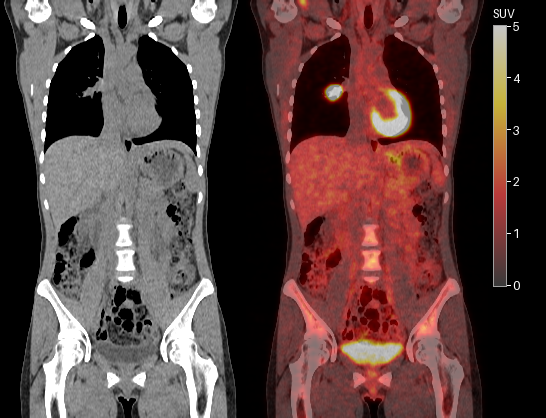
FDG PET/CT, coronal reformat; left: CT; right: fused PET/CT.
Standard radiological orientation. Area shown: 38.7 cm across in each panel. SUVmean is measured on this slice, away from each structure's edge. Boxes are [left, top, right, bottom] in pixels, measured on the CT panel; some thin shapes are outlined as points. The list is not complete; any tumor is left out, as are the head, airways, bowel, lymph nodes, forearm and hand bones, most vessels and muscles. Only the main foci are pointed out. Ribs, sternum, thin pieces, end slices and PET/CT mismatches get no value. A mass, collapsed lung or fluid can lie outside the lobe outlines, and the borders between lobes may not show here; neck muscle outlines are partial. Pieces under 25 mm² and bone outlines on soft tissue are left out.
The plane lies in the middle of the trunk.
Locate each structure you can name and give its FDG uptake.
[{"structure": "urinary bladder", "location": "[96, 343, 155, 363]", "uptake": "peak above SUV 5, the top of the scale"}, {"structure": "liver", "location": "[44, 137, 123, 230] and [144, 141, 184, 149]", "uptake": "SUVmean 1.8"}, {"structure": "left lower lobe", "location": "[133, 111, 196, 153]", "uptake": "SUVmean 0.5"}, {"structure": "right lower lobe", "location": "[44, 105, 102, 149]", "uptake": "SUVmean 0.3"}, {"structure": "right middle lobe", "location": "[47, 84, 100, 113]", "uptake": "SUVmean 0.3 away from the focus"}, {"structure": "left upper lobe", "location": "[137, 36, 193, 117]", "uptake": "SUVmean 0.6"}, {"structure": "right upper lobe", "location": "[50, 36, 103, 85]", "uptake": "SUVmean 0.4"}, {"structure": "pancreas", "location": "[141, 180, 160, 198]", "uptake": "SUVmean 2.0"}, {"structure": "spleen", "location": "[183, 152, 196, 190]", "uptake": "SUVmean 1.7"}, {"structure": "stomach", "location": "[136, 146, 182, 188]", "uptake": "SUVmean 1.9"}, {"structure": "left thyroid lobe", "location": "[126, 0, 132, 20]"}, {"structure": "right thyroid lobe", "location": "[111, 0, 117, 23]"}, {"structure": "myocardium", "location": "outline 144,94 147,94 154,101 154,108 161,121 154,132 140,136 130,130 128,126 129,120 136,129 141,131 145,131 155,125 155,116 150,110 150,105 147,99 144,98", "uptake": "peak above SUV 5, the top of the scale"}, {"structure": "left atrium", "location": "[122, 94, 140, 119]"}, {"structure": "right atrium", "location": "[101, 92, 121, 128]", "uptake": "SUVmean 0.9"}, {"structure": "left ventricle", "location": "[131, 97, 154, 130]", "uptake": "SUVmean 3.5"}, {"structure": "aorta", "location": "[123, 157, 136, 213] and [115, 47, 136, 74] and [115, 77, 126, 93]", "uptake": "SUVmean 1.4"}, {"structure": "left iliac artery", "location": "[136, 276, 143, 291] and [146, 296, 151, 312]"}, {"structure": "right iliac artery", "location": "[96, 302, 102, 316] and [106, 283, 111, 295]"}, {"structure": "left iliac vein", "location": "[130, 277, 138, 290] and [150, 313, 156, 323]"}, {"structure": "right iliac vein", "location": "[109, 276, 114, 284] and [91, 317, 96, 327]"}, {"structure": "inferior vena cava", "location": "[103, 159, 118, 220] and [100, 124, 121, 149]", "uptake": "SUVmean 1.2"}, {"structure": "pulmonary artery", "location": "[120, 64, 140, 80]", "uptake": "SUVmean 1.1"}, {"structure": "left gluteus medius", "location": "[202, 294, 219, 351]", "uptake": "SUVmean 0.6"}, {"structure": "right gluteus medius", "location": "[29, 300, 46, 361]", "uptake": "SUVmean 0.7"}, {"structure": "left gluteus minimus", "location": "[192, 300, 208, 353]", "uptake": "SUVmean 0.6"}, {"structure": "right gluteus minimus", "location": "[43, 300, 58, 355]", "uptake": "SUVmean 0.7"}, {"structure": "left iliopsoas", "location": "outline 139,231 142,232 147,244 147,250 163,276 170,300 196,285 191,297 166,325 158,323 148,303 148,296 140,271 139,251 141,244", "uptake": "SUVmean 0.8"}, {"structure": "right iliopsoas", "location": "[56, 246, 107, 327]", "uptake": "SUVmean 0.8"}, {"structure": "left ilium and acetabulum", "location": "outline 202,277 209,279 213,290 203,295 194,307 190,319 190,331 193,334 193,338 192,340 177,340 173,344 169,344 166,347 166,361 164,361 160,351 164,332 192,297", "uptake": "SUVmean 1.6"}, {"structure": "left pubic bone", "location": "[133, 373, 145, 385]"}, {"structure": "right ilium and acetabulum", "location": "outline 42,279 47,279 62,305 84,328 89,343 88,361 85,361 86,351 82,344 77,344 72,340 61,342 59,338 59,317 56,314 56,309 47,297 40,295 37,291 38,283", "uptake": "SUVmean 1.5"}, {"structure": "right pubic bone", "location": "[106, 373, 118, 387]"}, {"structure": "left clavicle", "location": "[148, 15, 160, 27]"}, {"structure": "right clavicle", "location": "[81, 19, 93, 29]"}, {"structure": "left femur", "location": "[169, 339, 217, 417]", "uptake": "SUVmean 0.7"}, {"structure": "right femur", "location": "[43, 339, 82, 417]", "uptake": "SUVmean 0.7"}, {"structure": "left humerus", "location": "[191, 0, 215, 23]", "uptake": "SUVmean 0.5"}, {"structure": "right humerus", "location": "[26, 0, 50, 21]", "uptake": "SUVmean 0.6"}, {"structure": "vertebrae (parts of three levels)", "location": "[115, 225, 131, 245] and [115, 249, 133, 269] and [118, 276, 132, 280]"}, {"structure": "right ribs", "location": "[84, 34, 93, 40] and [64, 47, 70, 53] and [53, 64, 56, 70] and [46, 79, 49, 87] and [43, 96, 46, 104] and [42, 112, 45, 121] and [42, 129, 44, 141] and [40, 152, 42, 162] and [40, 174, 43, 183] and [44, 199, 47, 207]"}, {"structure": "left ribs", "location": "[148, 32, 156, 40] and [171, 47, 177, 55] and [186, 66, 191, 72] and [192, 81, 196, 87] and [194, 96, 196, 104] and [196, 111, 198, 117] and [196, 126, 199, 136] and [196, 144, 198, 155] and [199, 165, 201, 173] and [199, 191, 201, 200]"}]
A focus of increased uptake lies at the edge of the right middle lobe, at [78, 84, 96, 100]; peak above SUV 5, the top of the scale. A focus of increased uptake lies at the level of the lower neck, 10 cm right of the midline, at [53, 0, 59, 5]; peak SUV 3.5 in this picture.